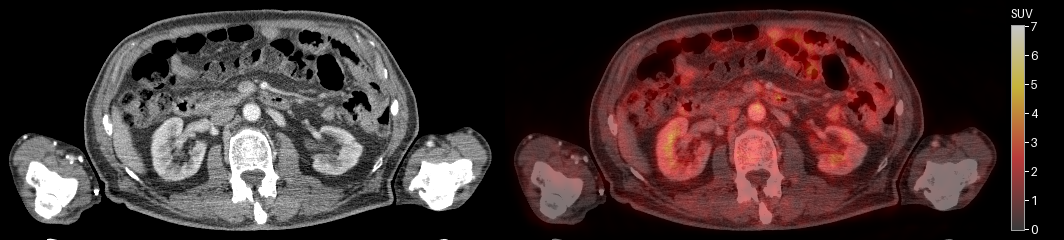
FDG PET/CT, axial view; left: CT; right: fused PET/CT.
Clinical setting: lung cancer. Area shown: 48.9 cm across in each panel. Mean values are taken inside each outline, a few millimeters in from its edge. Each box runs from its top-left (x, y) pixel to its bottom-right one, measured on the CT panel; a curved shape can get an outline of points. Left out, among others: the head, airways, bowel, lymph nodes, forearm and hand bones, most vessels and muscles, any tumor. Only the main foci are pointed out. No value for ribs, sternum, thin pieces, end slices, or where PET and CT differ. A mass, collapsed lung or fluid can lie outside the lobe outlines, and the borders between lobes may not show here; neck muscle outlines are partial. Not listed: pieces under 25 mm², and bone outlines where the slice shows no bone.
Abdominal level.
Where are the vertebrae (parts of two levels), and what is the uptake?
At (230, 130) to (278, 201) and (259, 185) to (267, 195) and (241, 187) to (252, 198) and (254, 205) to (266, 221); SUVmean about 2.2.
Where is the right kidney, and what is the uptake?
At (151, 118) to (206, 180); SUVmean about 2.7.
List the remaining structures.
Left deep back muscles: (268, 184) to (337, 218); SUVmean about 1.1
Left ribs: (391, 101) to (397, 114) and (373, 158) to (381, 171)
Liver: (113, 108) to (144, 172)
Pancreas: (199, 91) to (236, 110); SUVmean about 1.6
Right ribs: (104, 115) to (110, 134) and (125, 167) to (136, 178)
Right psoas: (207, 145) to (226, 183); SUVmean about 0.7
Left psoas: (277, 135) to (298, 174); SUVmean about 0.8
Aorta: (242, 102) to (260, 120); SUVmean about 2.8
Left kidney: (313, 125) to (361, 174); SUVmean about 2.1
Right deep back muscles: (174, 193) to (252, 220); SUVmean about 1.2
Right humerus: (25, 162) to (76, 206); SUVmean about 0.7
Left humerus: (409, 159) to (473, 193); SUVmean about 0.4
Inferior vena cava: (211, 107) to (235, 124); SUVmean about 2.0